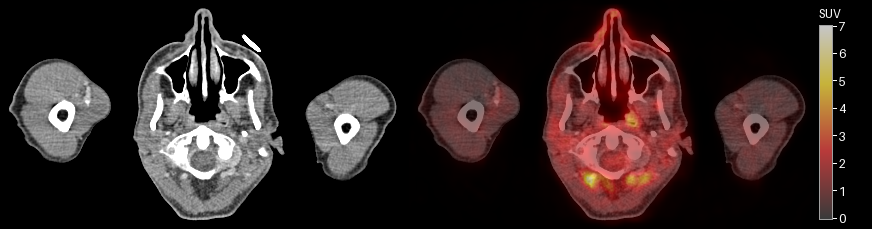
FDG PET/CT, transverse slice; CT on the left, PET fused with CT on the right.
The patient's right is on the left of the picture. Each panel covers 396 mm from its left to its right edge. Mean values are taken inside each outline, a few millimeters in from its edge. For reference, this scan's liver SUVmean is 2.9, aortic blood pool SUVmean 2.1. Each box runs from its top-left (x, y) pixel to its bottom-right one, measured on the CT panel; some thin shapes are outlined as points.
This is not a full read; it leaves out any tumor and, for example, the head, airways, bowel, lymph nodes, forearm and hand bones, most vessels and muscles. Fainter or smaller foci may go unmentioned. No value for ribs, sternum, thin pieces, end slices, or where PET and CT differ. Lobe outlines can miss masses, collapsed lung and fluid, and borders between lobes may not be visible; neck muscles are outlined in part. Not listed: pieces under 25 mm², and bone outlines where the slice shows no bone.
Level of the upper cervical spine.
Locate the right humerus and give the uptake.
At (49, 100) to (74, 132); SUVmean 0.5.
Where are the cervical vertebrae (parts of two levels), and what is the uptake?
Outline (200, 126) (233, 140) (228, 158) (220, 156) (221, 146) (215, 142) (213, 134) (205, 131) (194, 134) (190, 142) (183, 145) (185, 159) (174, 158) (173, 147) (169, 147) (166, 154) (161, 151) (178, 135) and (197, 134) to (208, 148) and (186, 166) to (214, 178); SUVmean 1.8.
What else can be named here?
Left humerus: (334, 114) to (359, 144); SUVmean 0.7
Focal uptake at the level of the upper neck, right of the midline, behind the spine, at (175, 173) to (188, 186): peak SUV 6.2 in this picture. Focal uptake at the level of the upper neck, left of the midline, behind the spine, at (218, 177) to (225, 182): peak SUV 4.4 in this picture. A focus of increased uptake lies at the level of the upper neck, left of the midline, in front of the spine, at (219, 118) to (225, 124); peak SUV 4.2 in this picture.